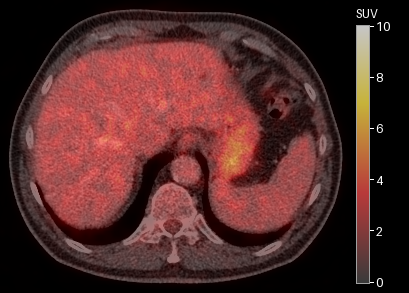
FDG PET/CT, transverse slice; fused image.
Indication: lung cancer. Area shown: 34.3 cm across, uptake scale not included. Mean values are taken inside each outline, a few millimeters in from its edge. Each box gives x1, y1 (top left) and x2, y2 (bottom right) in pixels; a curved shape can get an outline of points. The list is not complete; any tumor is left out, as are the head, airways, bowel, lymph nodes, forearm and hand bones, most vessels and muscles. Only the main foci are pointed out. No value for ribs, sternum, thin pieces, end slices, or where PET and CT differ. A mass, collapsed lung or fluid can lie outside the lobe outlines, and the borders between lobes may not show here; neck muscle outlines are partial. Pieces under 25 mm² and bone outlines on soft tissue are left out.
Level of the lung bases and upper abdomen.
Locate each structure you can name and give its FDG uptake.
Structures:
Liver: x1=33 y1=40 x2=226 y2=227; SUVmean about 2.9
Left lower lobe: outline 204,191 214,219 235,233 265,236 286,228 275,238 257,244 227,241 205,216 and x1=198 y1=156 x2=206 y2=176
Right lower lobe: outline 164,154 171,158 155,172 140,221 128,235 115,241 90,244 78,241 56,224 53,217 62,225 79,231 115,225 141,195 145,168; SUVmean about 0.4
Spleen: x1=210 y1=131 x2=315 y2=232; SUVmean about 2.3
Stomach: x1=205 y1=71 x2=260 y2=178; SUVmean about 3.7; within 1 cm of its outline or inside it: peak SUV 5.7 in this picture
Aorta: x1=170 y1=156 x2=200 y2=184; SUVmean about 2.3
Inferior vena cava: x1=130 y1=136 x2=155 y2=155; SUVmean about 2.6
Left deep back muscles: x1=179 y1=243 x2=240 y2=267; SUVmean about 0.7
Right deep back muscles: x1=105 y1=243 x2=168 y2=265; SUVmean about 0.8
Vertebrae (parts of two levels): x1=141 y1=183 x2=200 y2=242 and x1=169 y1=243 x2=178 y2=261; SUVmean about 1.9
Right ribs: x1=42 y1=76 x2=52 y2=91 and x1=27 y1=126 x2=32 y2=145 and x1=30 y1=182 x2=40 y2=202 and x1=122 y1=218 x2=149 y2=244 and x1=65 y1=239 x2=89 y2=252
Left ribs: x1=304 y1=83 x2=314 y2=99 and x1=319 y1=136 x2=325 y2=151 and x1=309 y1=183 x2=320 y2=204 and x1=196 y1=215 x2=223 y2=243 and x1=256 y1=242 x2=281 y2=255